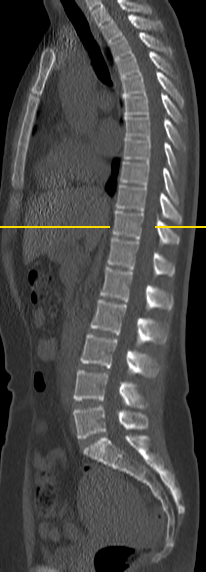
The yellow line on this side view shows where the following axial slice lies.
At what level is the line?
Level: T11.
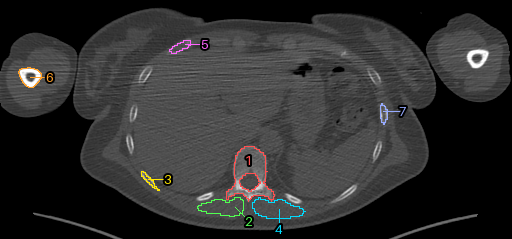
Axial CT, bone window.
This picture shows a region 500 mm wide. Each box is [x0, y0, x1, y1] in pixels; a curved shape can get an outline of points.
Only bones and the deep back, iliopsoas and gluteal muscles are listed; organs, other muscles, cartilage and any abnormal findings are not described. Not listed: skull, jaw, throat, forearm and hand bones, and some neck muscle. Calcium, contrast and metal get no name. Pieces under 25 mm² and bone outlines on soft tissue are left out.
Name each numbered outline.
1: T11 vertebra
2: right deep back muscles
3: right 10th rib
4: left deep back muscles
5: right 6th rib
6: right humerus
7: left 8th rib
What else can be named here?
Left 6th rib: [340, 51, 347, 56]
Left 7th rib: [368, 68, 380, 85]
Left 9th rib: [372, 142, 380, 162]
Left 10th rib: [331, 185, 356, 202]
Left 11th rib: [284, 194, 300, 203]
Right 7th rib: [138, 66, 151, 82]
Right 8th rib: [129, 105, 136, 121]
Right 9th rib: [126, 134, 133, 153]
Right 11th rib: [197, 192, 213, 200]
Left humerus: [466, 48, 489, 68]